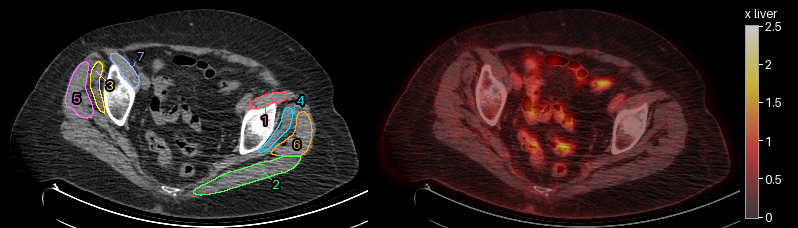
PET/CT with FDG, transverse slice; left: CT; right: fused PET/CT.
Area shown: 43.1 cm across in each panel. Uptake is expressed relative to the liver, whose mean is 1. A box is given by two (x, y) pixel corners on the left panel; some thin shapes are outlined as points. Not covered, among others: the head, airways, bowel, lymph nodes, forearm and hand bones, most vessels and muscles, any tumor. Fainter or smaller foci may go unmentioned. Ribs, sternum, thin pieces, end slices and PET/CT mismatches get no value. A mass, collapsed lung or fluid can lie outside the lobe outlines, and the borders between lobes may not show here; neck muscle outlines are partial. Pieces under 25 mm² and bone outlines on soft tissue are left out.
The slice passes through the pelvis.
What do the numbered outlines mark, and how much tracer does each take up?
1: left iliopsoas, mean uptake 0.4 times the liver's
2: left gluteus maximus, mean uptake 0.3 times the liver's
3: right gluteus minimus, mean uptake 0.3 times the liver's
4: left gluteus minimus, mean uptake 0.3 times the liver's
5: right gluteus medius, mean uptake 0.4 times the liver's
6: left gluteus medius, mean uptake 0.3 times the liver's
7: right iliopsoas, mean uptake 0.4 times the liver's
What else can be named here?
Left external iliac or femoral artery: (245, 93)-(252, 100)
Right external iliac or femoral artery: (138, 72)-(143, 78)
Left external iliac or femoral vein: (236, 97)-(247, 112)
Right external iliac or femoral vein: (141, 77)-(149, 89)
Right gluteus maximus: outline (66, 107) (119, 151) (146, 179) (148, 185) (143, 187) (136, 184) (71, 142) (62, 129); mean uptake 0.3 times the liver's
Left ilium and acetabulum: (240, 104)-(275, 154); mean uptake 0.3 times the liver's
Right ilium and acetabulum: (103, 65)-(134, 125); mean uptake 0.5 times the liver's
Coccyx or lowest sacrum: (162, 186)-(179, 194)